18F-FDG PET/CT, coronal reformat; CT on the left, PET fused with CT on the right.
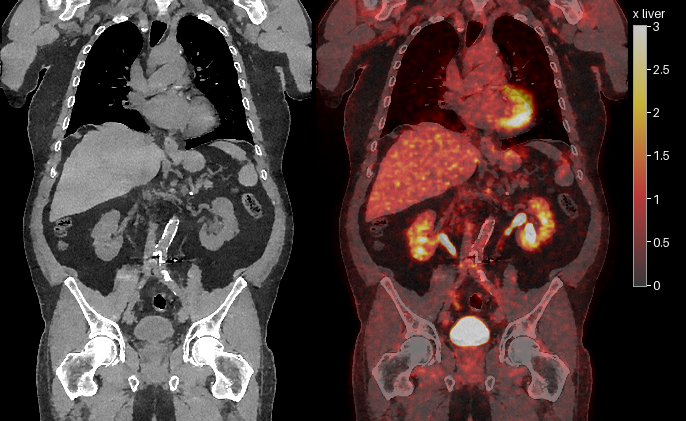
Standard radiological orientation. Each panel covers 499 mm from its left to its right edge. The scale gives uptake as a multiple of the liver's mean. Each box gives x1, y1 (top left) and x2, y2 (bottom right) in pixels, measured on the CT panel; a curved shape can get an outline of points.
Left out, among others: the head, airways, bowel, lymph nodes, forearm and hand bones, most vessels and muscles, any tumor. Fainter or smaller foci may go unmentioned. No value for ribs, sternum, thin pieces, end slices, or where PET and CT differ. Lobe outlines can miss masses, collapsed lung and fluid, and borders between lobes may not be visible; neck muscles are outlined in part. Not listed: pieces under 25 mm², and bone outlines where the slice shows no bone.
The plane lies in the middle of the trunk.
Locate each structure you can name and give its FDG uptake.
On this slice:
Left adrenal gland: x1=182 y1=182 x2=188 y2=194
Urinary bladder: x1=135 y1=315 x2=172 y2=343; peak above 3 times the liver's mean, the top of the scale
Left kidney: x1=199 y1=196 x2=237 y2=249; mean uptake 2.3 times the liver's
Right kidney: x1=91 y1=209 x2=121 y2=260; mean uptake 1.7 times the liver's
Liver: x1=49 y1=121 x2=160 y2=220; here 1.1 times the whole liver's mean
Left lower lobe: outline 216,127 224,130 233,129 249,132 252,143 249,140 236,138 235,136 215,136 186,148 188,139 207,134; mean uptake 0.1 times the liver's
Right lower lobe: x1=65 y1=110 x2=146 y2=134; mean uptake 0.3 times the liver's
Right middle lobe: x1=71 y1=92 x2=132 y2=118; mean uptake 0.2 times the liver's
Left upper lobe: x1=177 y1=15 x2=249 y2=131; mean uptake 0.3 times the liver's
Right upper lobe: x1=76 y1=21 x2=141 y2=95; mean uptake 0.2 times the liver's
Pancreas: x1=204 y1=180 x2=211 y2=186
Spleen: x1=211 y1=140 x2=246 y2=160 and x1=238 y1=162 x2=257 y2=185
Stomach: x1=180 y1=150 x2=205 y2=170; mean uptake 0.9 times the liver's
Myocardium: x1=185 y1=95 x2=215 y2=135; mean uptake 1.9 times the liver's
Left atrium: x1=143 y1=90 x2=189 y2=128; mean uptake 0.8 times the liver's
Left ventricle: x1=188 y1=106 x2=199 y2=124
Aorta: x1=149 y1=41 x2=181 y2=63 and x1=158 y1=215 x2=178 y2=249; mean uptake 0.8 times the liver's
Left iliac artery: outline 159,252 166,255 164,260 168,276 182,290 182,300 184,301 187,316 183,310 180,297 169,288 162,274 159,265; mean uptake 0.7 times the liver's
Right iliac artery: outline 133,290 138,291 138,299 134,302 126,319 122,319 124,311 129,304 129,299
Right common iliac artery: x1=152 y1=249 x2=159 y2=255
Left iliac vein: x1=151 y1=260 x2=166 y2=284 and x1=178 y1=309 x2=187 y2=323; mean uptake 0.6 times the liver's
Right iliac vein: x1=139 y1=260 x2=150 y2=286 and x1=127 y1=315 x2=133 y2=324; mean uptake 1.0 times the liver's
Inferior vena cava: x1=145 y1=220 x2=157 y2=249 and x1=138 y1=164 x2=153 y2=183 and x1=144 y1=134 x2=157 y2=156 and x1=146 y1=190 x2=151 y2=195; mean uptake 0.8 times the liver's
Portal and splenic vein: x1=194 y1=179 x2=207 y2=188
Pulmonary artery: x1=143 y1=61 x2=184 y2=91; mean uptake 0.8 times the liver's
Left gluteus medius: x1=233 y1=290 x2=257 y2=346; mean uptake 0.3 times the liver's
Right gluteus medius: x1=49 y1=296 x2=72 y2=360; mean uptake 0.4 times the liver's
Left gluteus minimus: x1=222 y1=301 x2=237 y2=349; mean uptake 0.2 times the liver's
Right gluteus minimus: x1=68 y1=292 x2=85 y2=345; mean uptake 0.3 times the liver's
Left iliopsoas: x1=183 y1=267 x2=234 y2=320; mean uptake 0.4 times the liver's
Right iliopsoas: x1=79 y1=267 x2=134 y2=320; mean uptake 0.3 times the liver's
Left ilium and acetabulum: outline 238,276 242,276 246,284 235,295 221,319 217,329 218,338 216,340 205,338 191,343 188,347 188,354 197,364 191,361 184,361 183,344 190,327 194,321 211,314 222,304 232,290; mean uptake 0.4 times the liver's
Left inferior pubic (ischiopubic) ramus and ischium: x1=168 y1=374 x2=178 y2=390; mean uptake 0.2 times the liver's
Right ilium and acetabulum: outline 67,276 73,277 80,294 93,310 114,321 117,325 123,342 122,361 119,359 118,346 114,346 106,339 89,338 91,327 75,295 65,284; mean uptake 0.3 times the liver's
Right inferior pubic (ischiopubic) ramus and ischium: x1=128 y1=375 x2=137 y2=390; mean uptake 0.3 times the liver's
Left femur: x1=192 y1=336 x2=252 y2=400; mean uptake 0.2 times the liver's
Right femur: x1=56 y1=336 x2=116 y2=399; mean uptake 0.2 times the liver's
Right humerus: x1=48 y1=0 x2=62 y2=9
Left scapula: x1=234 y1=0 x2=265 y2=24; mean uptake 0.6 times the liver's
Right scapula: x1=58 y1=0 x2=89 y2=19; mean uptake 0.7 times the liver's
Vertebra: x1=156 y1=0 x2=169 y2=9
Right ribs: x1=112 y1=16 x2=126 y2=21 and x1=94 y1=26 x2=104 y2=34 and x1=83 y1=45 x2=90 y2=53 and x1=77 y1=60 x2=84 y2=68 and x1=73 y1=76 x2=79 y2=85 and x1=68 y1=96 x2=74 y2=106 and x1=63 y1=117 x2=68 y2=128 and x1=54 y1=141 x2=60 y2=150 and x1=51 y1=167 x2=54 y2=176
Left ribs: x1=197 y1=14 x2=210 y2=21 and x1=218 y1=26 x2=228 y2=35 and x1=229 y1=46 x2=235 y2=55 and x1=233 y1=62 x2=240 y2=70 and x1=238 y1=79 x2=243 y2=86 and x1=242 y1=99 x2=248 y2=109 and x1=247 y1=120 x2=253 y2=131 and x1=255 y1=145 x2=260 y2=154 and x1=261 y1=170 x2=265 y2=180
Increased uptake in or close to the left kidney lies at x1=188 y1=214 x2=209 y2=234, x1=206 y1=224 x2=220 y2=246 and x1=222 y1=212 x2=236 y2=229; brightest of these: peak above 3 times the liver's mean, the top of the scale. On PET there is increased uptake at x1=97 y1=246 x2=109 y2=256, x1=100 y1=237 x2=111 y2=243 and x1=102 y1=226 x2=111 y2=231, in or next to the right kidney (highest among them: peak above 3 times the liver's mean, the top of the scale).
Further areas of uptake in the abdomen or pelvis: x1=122 y1=234 x2=139 y2=254; peak above 3 times the liver's mean, the top of the scale.